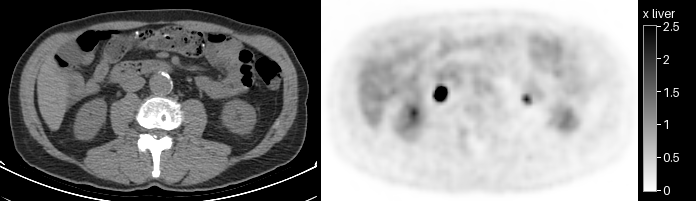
FDG PET/CT, axial slice; left: CT; right: PET, darker meaning more uptake.
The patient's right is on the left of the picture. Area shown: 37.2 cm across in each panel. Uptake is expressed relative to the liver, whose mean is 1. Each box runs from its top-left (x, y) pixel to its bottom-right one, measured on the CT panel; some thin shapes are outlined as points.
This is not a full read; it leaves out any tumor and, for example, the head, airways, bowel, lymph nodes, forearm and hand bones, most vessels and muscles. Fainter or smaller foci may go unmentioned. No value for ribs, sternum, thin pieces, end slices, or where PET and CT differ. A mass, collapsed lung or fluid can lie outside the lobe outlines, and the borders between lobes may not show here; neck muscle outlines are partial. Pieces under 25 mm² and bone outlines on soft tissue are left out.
The slice passes through the abdomen.
Structures:
- Gallbladder: (61, 40) to (81, 63)
- Left kidney: (221, 100) to (255, 134); about 0.9 x liver
- Right kidney: (75, 99) to (106, 139); about 1.1 x liver
- Liver: (37, 54) to (69, 130); mean uptake on this slice 0.9 times the whole liver's mean
- Aorta: (149, 73) to (172, 94); about 0.7 x liver
- IVC: (123, 76) to (144, 91)
- Left paraspinal muscles: (162, 146) to (223, 181); about 0.3 x liver
- Right paraspinal muscles: (88, 147) to (150, 181); about 0.3 x liver
- Left psoas muscle: (184, 101) to (204, 137); about 0.2 x liver
- Right psoas muscle: (111, 94) to (137, 134); about 0.4 x liver
- Vertebra: (138, 98) to (180, 129) and outline (145, 137) (156, 142) (163, 139) (168, 142) (168, 146) (159, 152) (157, 175) (153, 175) (155, 166) (153, 153) (150, 148) (145, 147); about 0.4 x liver
Further areas of uptake in the abdomen or pelvis: (113, 86) to (126, 101); peak above the display maximum of 2.5 x liver.